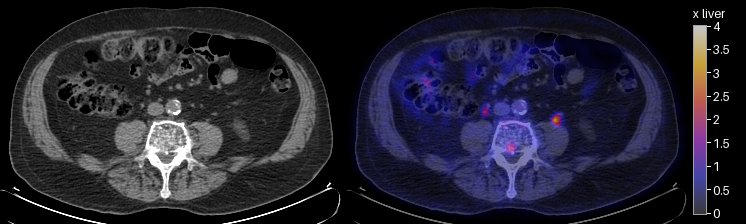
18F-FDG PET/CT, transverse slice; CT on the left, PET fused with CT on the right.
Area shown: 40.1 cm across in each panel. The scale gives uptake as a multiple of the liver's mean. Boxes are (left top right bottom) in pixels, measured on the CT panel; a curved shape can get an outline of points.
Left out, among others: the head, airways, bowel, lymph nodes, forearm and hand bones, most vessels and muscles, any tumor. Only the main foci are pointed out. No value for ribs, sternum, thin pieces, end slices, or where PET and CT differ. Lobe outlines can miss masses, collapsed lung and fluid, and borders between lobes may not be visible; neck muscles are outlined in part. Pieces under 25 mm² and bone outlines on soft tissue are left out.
Abdomen.
[{"structure": "left kidney", "location": "(234 121 245 133)"}, {"structure": "aorta", "location": "(166 99 179 114)"}, {"structure": "inferior vena cava", "location": "(147 102 163 115)"}, {"structure": "left deep back muscles", "location": "(172 169 222 199)", "uptake": "mean uptake 0.4 times the liver's"}, {"structure": "right deep back muscles", "location": "(109 166 159 199)", "uptake": "mean uptake 0.4 times the liver's"}, {"structure": "left psoas", "location": "(197 123 220 156)", "uptake": "mean uptake 0.4 times the liver's"}, {"structure": "right psoas", "location": "(117 121 145 152)", "uptake": "mean uptake 0.5 times the liver's"}, {"structure": "vertebra", "location": "outline 160,122 174,122 183,126 191,157 201,165 195,164 189,168 186,159 174,165 168,174 169,194 166,197 160,193 164,184 161,170 147,157 141,161 136,160 145,152 151,127", "uptake": "mean uptake 0.8 times the liver's"}]
There is also increased uptake at (206 116 212 123) (peak uptake 3.3 times the liver's mean), outside the named organs.